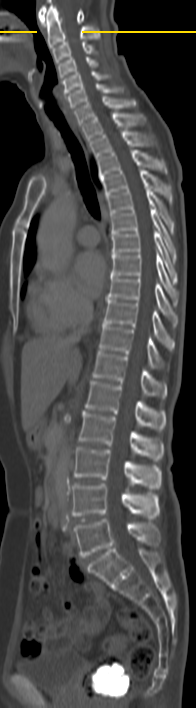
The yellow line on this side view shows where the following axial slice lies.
The slice is at C2.
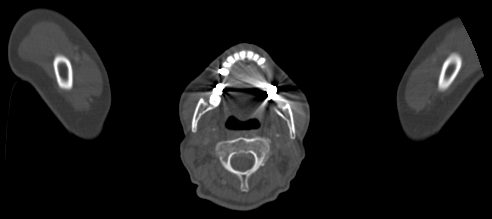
CT, axial slice, bone window.
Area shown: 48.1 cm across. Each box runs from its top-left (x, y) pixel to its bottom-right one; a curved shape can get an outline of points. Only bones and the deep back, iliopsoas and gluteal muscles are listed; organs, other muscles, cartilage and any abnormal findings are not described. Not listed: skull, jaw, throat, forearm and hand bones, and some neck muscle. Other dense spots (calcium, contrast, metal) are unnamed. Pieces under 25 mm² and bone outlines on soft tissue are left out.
[{"structure": "C2 vertebra", "location": "(216, 138) to (269, 191)"}, {"structure": "left humerus", "location": "(437, 52) to (462, 91)"}, {"structure": "right humerus", "location": "(53, 53) to (73, 91)"}]